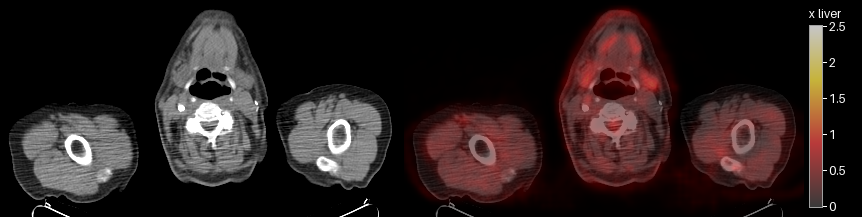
18F-FDG PET/CT, transverse slice; CT on the left, PET fused with CT on the right.
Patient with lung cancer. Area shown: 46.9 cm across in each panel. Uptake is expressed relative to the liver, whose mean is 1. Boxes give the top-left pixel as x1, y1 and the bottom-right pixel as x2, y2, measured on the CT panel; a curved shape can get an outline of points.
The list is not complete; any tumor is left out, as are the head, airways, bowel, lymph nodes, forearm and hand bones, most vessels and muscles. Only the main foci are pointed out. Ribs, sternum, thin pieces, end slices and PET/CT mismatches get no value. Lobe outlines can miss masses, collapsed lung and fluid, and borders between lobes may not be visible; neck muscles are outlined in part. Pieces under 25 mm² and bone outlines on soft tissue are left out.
Middle of the neck.
[{"structure": "left humerus", "location": "x1=328 y1=119 x2=350 y2=153", "uptake": "mean uptake 0.3 times the liver's"}, {"structure": "right humerus", "location": "x1=65 y1=134 x2=91 y2=164", "uptake": "mean uptake 0.2 times the liver's"}, {"structure": "left scapula", "location": "x1=319 y1=158 x2=336 y2=170"}, {"structure": "cervical vertebrae (parts of two levels)", "location": "x1=198 y1=102 x2=216 y2=111 and x1=186 y1=108 x2=231 y2=142"}]